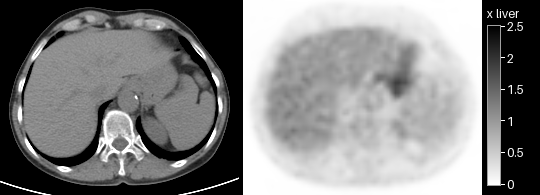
18F-FDG PET/CT, axial slice; CT on the left, PET in inverted gray scale on the right.
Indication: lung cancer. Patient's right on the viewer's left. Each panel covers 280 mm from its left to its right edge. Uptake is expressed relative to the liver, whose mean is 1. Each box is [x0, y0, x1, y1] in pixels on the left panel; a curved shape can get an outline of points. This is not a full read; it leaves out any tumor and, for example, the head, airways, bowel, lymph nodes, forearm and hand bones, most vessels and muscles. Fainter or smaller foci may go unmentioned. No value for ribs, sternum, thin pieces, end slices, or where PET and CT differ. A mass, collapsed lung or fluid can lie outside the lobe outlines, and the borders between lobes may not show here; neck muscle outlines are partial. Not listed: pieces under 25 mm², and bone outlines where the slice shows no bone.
Lower chest and upper abdomen.
Structures:
Left kidney: [146, 119, 164, 141]
Liver: [24, 30, 165, 156]; here 1.0 times the whole liver's mean
Left lower lobe: outline 137,120 145,136 155,146 167,152 189,151 198,146 211,132 206,141 192,154 179,159 167,159 153,154 144,145 137,128 and [187, 47, 215, 90]
Right lower lobe: outline 105,103 96,138 97,145 87,159 73,165 62,165 53,163 46,157 74,157 90,146 96,137 100,110
Left upper lobe: [180, 37, 191, 49]
Spleen: [155, 79, 214, 148]; mean uptake 0.7 times the liver's
Stomach: [130, 65, 175, 102]; mean uptake 1.4 times the liver's
Aorta: [117, 92, 138, 111]; mean uptake 0.7 times the liver's
Inferior vena cava: [92, 88, 104, 99]
Left deep back muscles: [127, 159, 169, 177]; mean uptake 0.3 times the liver's
Right deep back muscles: [76, 159, 117, 178]; mean uptake 0.3 times the liver's
Vertebrae (parts of two levels): [101, 111, 142, 161] and [119, 160, 124, 174]; mean uptake 0.7 times the liver's
Right ribs: [32, 45, 42, 60] and [18, 78, 24, 92] and [18, 107, 21, 122] and [95, 137, 105, 154] and [25, 139, 35, 155] and [57, 166, 71, 171]
Left ribs: [193, 45, 204, 57] and [212, 73, 218, 86] and [218, 97, 221, 110] and [205, 129, 215, 146] and [134, 135, 148, 152] and [173, 160, 186, 166]